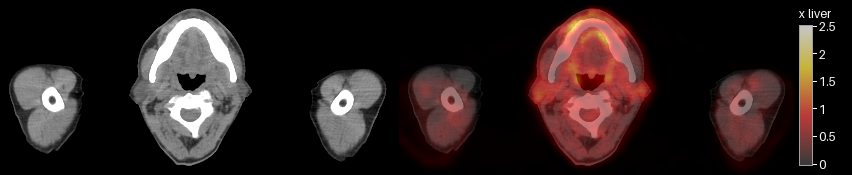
18F-FDG PET/CT, transverse slice; CT on the left, PET fused with CT on the right.
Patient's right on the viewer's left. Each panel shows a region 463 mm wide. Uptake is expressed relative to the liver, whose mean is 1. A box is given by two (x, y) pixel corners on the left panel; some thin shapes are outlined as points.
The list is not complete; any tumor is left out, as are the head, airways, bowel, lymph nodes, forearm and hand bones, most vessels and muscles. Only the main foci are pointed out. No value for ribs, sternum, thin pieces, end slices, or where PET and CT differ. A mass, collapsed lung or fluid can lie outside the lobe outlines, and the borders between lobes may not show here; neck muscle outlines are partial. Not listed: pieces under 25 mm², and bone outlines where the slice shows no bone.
Level of the upper cervical spine.
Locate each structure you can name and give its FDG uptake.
[{"structure": "left humerus", "location": "(331, 91)-(352, 114)", "uptake": "mean uptake 0.3 times the liver's"}, {"structure": "right humerus", "location": "(43, 88)-(63, 112)", "uptake": "mean uptake 0.4 times the liver's"}, {"structure": "cervical vertebra", "location": "(166, 91)-(211, 137)", "uptake": "mean uptake 0.6 times the liver's"}]
Focal uptake at the level of the upper neck, over 4 cm in front of the spine, at (169, 18)-(183, 31): peak uptake 1.7 times the liver's mean. Focal uptake at the level of the upper neck, over 4 cm in front of the spine, at (197, 31)-(208, 43): peak uptake 1.7 times the liver's mean.